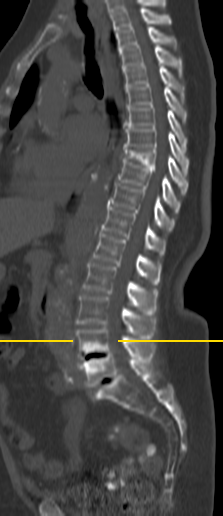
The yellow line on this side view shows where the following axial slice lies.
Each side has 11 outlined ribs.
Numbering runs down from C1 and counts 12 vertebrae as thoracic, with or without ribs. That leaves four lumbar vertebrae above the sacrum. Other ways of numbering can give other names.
The slice is at L3.
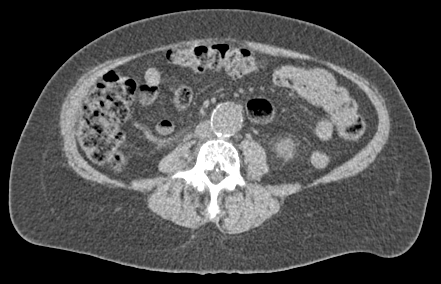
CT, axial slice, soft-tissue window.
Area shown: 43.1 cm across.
Body composition at L3:
Subcutaneous fat: 406 cm²
Visceral fat: 160 cm², mean density -91 HU
Skeletal muscle: 117 cm², mean density 21 HU